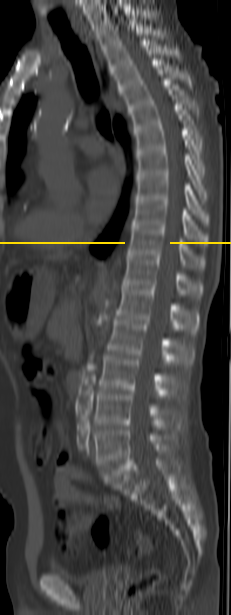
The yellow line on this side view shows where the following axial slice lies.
The slice is at T11.
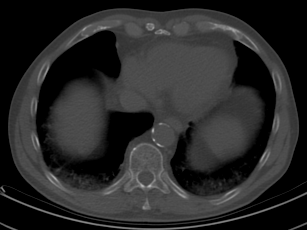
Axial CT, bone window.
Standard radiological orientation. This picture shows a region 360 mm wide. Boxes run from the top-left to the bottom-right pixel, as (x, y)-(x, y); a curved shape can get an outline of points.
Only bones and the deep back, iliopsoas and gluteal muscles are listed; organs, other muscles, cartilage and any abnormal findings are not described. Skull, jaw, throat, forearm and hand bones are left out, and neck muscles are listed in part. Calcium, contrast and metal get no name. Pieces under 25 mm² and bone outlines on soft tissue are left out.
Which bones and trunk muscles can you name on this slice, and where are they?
Structures:
- Part of T10: (143, 199)-(149, 209)
- T11 vertebra: (124, 143)-(169, 193)
- Left 6th rib: (233, 29)-(258, 52)
- Left 7th rib: (272, 72)-(281, 93)
- Left 8th rib: (272, 115)-(278, 133)
- Left 9th rib: (259, 150)-(269, 168)
- Left 10th rib: (209, 189)-(239, 204)
- Left 11th rib: (162, 172)-(187, 198)
- Right 6th rib: (68, 27)-(86, 46)
- Right 7th rib: (37, 63)-(48, 84)
- Right 8th rib: (31, 99)-(35, 115)
- Right 9th rib: (31, 134)-(39, 150)
- Right 10th rib: (46, 173)-(70, 193)
- Right 11th rib: (103, 172)-(129, 194)
- Sternum: (157, 29)-(165, 33)
- Left deep back muscles: (151, 193)-(194, 211)
- Right deep back muscles: (91, 192)-(142, 209)